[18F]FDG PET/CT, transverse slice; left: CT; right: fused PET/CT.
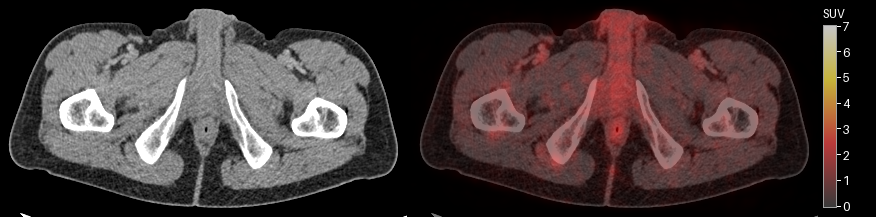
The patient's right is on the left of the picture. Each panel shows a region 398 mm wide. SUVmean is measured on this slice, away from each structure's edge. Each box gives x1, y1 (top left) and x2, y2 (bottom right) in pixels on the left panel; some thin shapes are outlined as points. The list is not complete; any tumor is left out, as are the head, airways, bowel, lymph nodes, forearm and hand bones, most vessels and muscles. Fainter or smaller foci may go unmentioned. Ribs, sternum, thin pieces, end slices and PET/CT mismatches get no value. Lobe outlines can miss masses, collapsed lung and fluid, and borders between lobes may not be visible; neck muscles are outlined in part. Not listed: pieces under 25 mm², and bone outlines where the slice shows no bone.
The slice passes through the pelvis.
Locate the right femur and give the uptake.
At x1=59 y1=89 x2=113 y2=131; SUVmean about 0.7.
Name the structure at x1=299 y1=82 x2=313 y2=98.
Left iliopsoas.
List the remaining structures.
Right inferior pubic (ischiopubic) ramus and ischium: outline 183,79 184,90 167,133 167,143 158,158 148,163 137,150 137,139 171,106; SUVmean about 1.0
Left inferior pubic (ischiopubic) ramus and ischium: outline 225,80 232,85 239,110 249,126 272,150 259,167 248,163 240,146 242,139 226,98; SUVmean about 0.9
Left femur: x1=292 y1=97 x2=346 y2=138; SUVmean about 0.7
Left gluteus maximus: x1=223 y1=144 x2=355 y2=187; SUVmean about 0.6
Right iliopsoas: x1=97 y1=76 x2=108 y2=93
Right gluteus maximus: x1=46 y1=131 x2=181 y2=183; SUVmean about 0.5